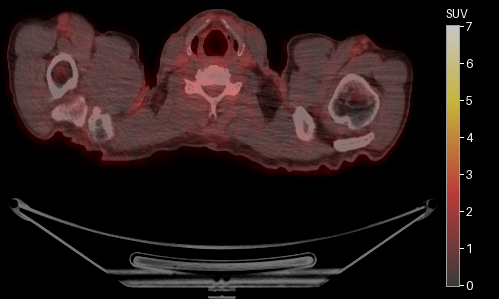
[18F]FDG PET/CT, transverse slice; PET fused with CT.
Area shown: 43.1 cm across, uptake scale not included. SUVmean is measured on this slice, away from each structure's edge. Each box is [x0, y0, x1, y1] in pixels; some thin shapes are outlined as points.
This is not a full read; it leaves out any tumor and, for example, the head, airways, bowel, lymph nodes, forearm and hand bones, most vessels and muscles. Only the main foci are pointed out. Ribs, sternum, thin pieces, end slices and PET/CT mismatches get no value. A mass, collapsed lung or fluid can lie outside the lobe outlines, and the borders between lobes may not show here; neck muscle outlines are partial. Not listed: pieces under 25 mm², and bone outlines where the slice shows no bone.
Level of the middle cervical spine.
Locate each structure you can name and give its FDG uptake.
On this slice:
- Left deep back muscles (part): [221, 104, 238, 124]; SUVmean 0.9
- Right deep back muscles (part): [181, 105, 201, 123]; SUVmean 0.7
- Left clavicle: [293, 107, 315, 139]; SUVmean 0.6
- Right clavicle: [88, 108, 112, 136]; SUVmean 0.5
- Left humerus: [328, 73, 378, 130]; SUVmean 0.5
- Right humerus: [47, 53, 76, 98]; SUVmean 0.7
- Left scapula: [335, 132, 373, 151]
- Right scapula: [52, 96, 86, 125]; SUVmean 0.8
- Cervical vertebrae (parts of two levels): [203, 66, 223, 75] and outline 198,71 210,79 227,71 228,82 239,82 240,87 236,93 223,95 213,111 211,103 201,93 189,93 185,89 186,80 198,81